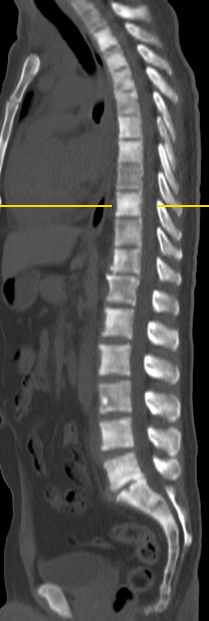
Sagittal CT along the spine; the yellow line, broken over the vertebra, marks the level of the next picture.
The line crosses the T9 vertebral body.
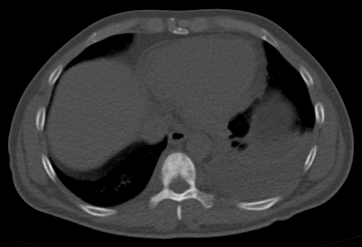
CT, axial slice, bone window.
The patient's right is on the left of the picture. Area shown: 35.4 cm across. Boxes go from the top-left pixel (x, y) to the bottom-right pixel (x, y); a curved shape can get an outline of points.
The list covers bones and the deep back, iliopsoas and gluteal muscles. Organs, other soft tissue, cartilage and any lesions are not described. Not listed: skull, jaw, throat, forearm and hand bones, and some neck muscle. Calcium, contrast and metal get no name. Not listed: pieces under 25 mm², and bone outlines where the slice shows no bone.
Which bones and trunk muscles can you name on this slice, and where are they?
The part of T8 is at (177, 205) to (181, 218). T9 vertebra at (150, 153) to (212, 209). Left 5th rib: (261, 29) to (278, 45). Left 6th rib: (301, 68) to (312, 85). The left 7th rib is at (315, 103) to (323, 124). Left 8th rib: (304, 146) to (315, 172). Left 9th rib: (236, 197) to (278, 210). The right 5th rib is at (88, 32) to (97, 44). The right 6th rib is at (48, 66) to (61, 85). The right 7th rib is at (36, 108) to (44, 130). Right 8th rib: (42, 156) to (55, 181). Right 9th rib at (81, 205) to (115, 215). Sternum: (173, 27) to (187, 33). Left deep back muscles at (184, 202) to (231, 224). Right deep back muscles at (127, 202) to (175, 225).